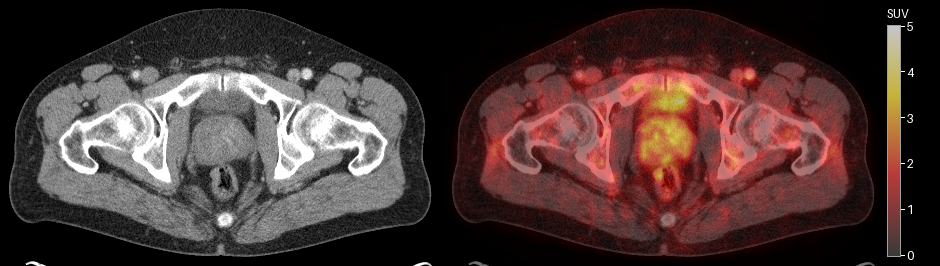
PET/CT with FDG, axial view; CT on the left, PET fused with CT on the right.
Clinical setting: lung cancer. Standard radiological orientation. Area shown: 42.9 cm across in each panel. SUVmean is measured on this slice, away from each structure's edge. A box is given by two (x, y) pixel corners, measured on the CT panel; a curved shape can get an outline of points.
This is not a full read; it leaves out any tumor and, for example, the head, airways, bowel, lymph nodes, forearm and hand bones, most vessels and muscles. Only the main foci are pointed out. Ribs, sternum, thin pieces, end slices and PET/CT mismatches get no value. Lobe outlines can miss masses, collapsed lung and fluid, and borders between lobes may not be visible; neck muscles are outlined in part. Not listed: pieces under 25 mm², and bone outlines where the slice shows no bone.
Pelvic level.
Bladder, (197, 91)-(251, 113), SUV up to 4.5 here. Left femoral artery at (302, 69)-(311, 78). Right femoral artery at (132, 70)-(139, 78). The left femoral vein is at (288, 69)-(301, 82). The right femoral vein is at (141, 67)-(157, 82). Left gluteus maximus, (240, 166)-(401, 240), mean SUV 0.7. Right gluteus maximus outline (52, 167) (74, 175) (107, 176) (161, 196) (193, 216) (201, 227) (201, 237) (189, 239) (171, 234) (116, 209) (65, 199) (46, 185) (46, 175): mean SUV 0.7. Right gluteus medius: (45, 123)-(57, 140). The left iliopsoas muscle is at (317, 75)-(348, 111), mean SUV 0.9. The right iliopsoas muscle is at (98, 76)-(128, 102), mean SUV 0.8. Left acetabulum, ischium and pubis, outline (231, 72) (254, 75) (278, 93) (299, 101) (288, 116) (285, 129) (310, 146) (313, 155) (288, 177) (274, 178) (278, 162) (277, 124) (280, 120) (277, 104) (273, 100) (257, 103) (241, 92) (225, 89) (225, 76), mean SUV 1.6. The right acetabulum, ischium and pubis are at outline (200, 73) (216, 73) (221, 78) (219, 88) (209, 89) (188, 105) (172, 105) (165, 113) (165, 163) (170, 182) (162, 182) (132, 157) (134, 149) (147, 143) (152, 135) (160, 134) (160, 123) (146, 105) (146, 99) (164, 95) (189, 76), mean SUV 1.7. Coccyx or lowest sacrum at (217, 212)-(233, 226). The left femur is at (292, 102)-(386, 174), mean SUV 1.1. The right femur is at (60, 102)-(154, 173), mean SUV 0.9.